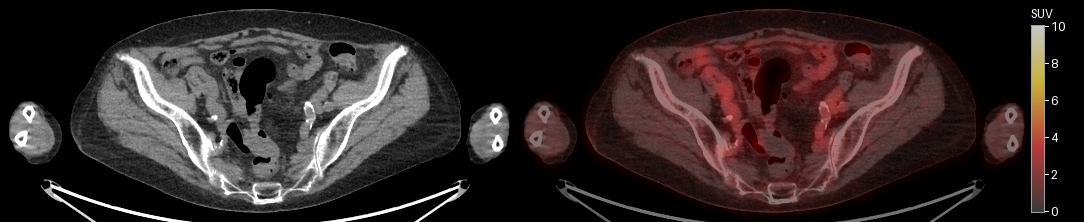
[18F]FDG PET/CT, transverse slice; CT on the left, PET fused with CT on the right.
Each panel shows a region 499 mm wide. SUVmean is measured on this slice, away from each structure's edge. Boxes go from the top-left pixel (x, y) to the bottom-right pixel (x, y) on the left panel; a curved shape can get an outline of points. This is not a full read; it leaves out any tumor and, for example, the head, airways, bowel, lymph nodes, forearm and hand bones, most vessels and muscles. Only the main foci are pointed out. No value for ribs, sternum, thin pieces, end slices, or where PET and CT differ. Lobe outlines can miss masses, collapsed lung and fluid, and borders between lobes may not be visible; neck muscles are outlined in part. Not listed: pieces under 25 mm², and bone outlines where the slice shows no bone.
The slice passes through the pelvis.
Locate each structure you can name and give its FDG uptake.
Structures:
- Left iliac artery: (324, 101) to (332, 110)
- Left iliac vein: (313, 102) to (324, 113)
- Right iliac vein: (203, 86) to (209, 95)
- Left gluteus maximus: outline (390, 129) (400, 130) (391, 142) (339, 179) (321, 185) (355, 147); SUVmean about 0.8
- Right gluteus maximus: outline (124, 133) (145, 137) (168, 149) (216, 185) (221, 193) (207, 192) (168, 167) (125, 147) (117, 138); SUVmean about 0.8
- Left gluteus medius: outline (413, 69) (420, 71) (425, 82) (423, 111) (410, 121) (380, 126) (352, 143) (352, 135) (361, 121) (389, 102); SUVmean about 0.9
- Right gluteus medius: outline (107, 79) (113, 81) (139, 111) (165, 126) (183, 149) (178, 150) (148, 133) (110, 127) (99, 110) (99, 92); SUVmean about 0.9
- Left gluteus minimus: outline (402, 59) (408, 62) (409, 67) (394, 96) (363, 116) (382, 102) (395, 66); SUVmean about 0.9
- Right gluteus minimus: outline (119, 67) (129, 73) (143, 100) (165, 117) (170, 125) (145, 112) (132, 100) (116, 75); SUVmean about 0.9
- Left iliopsoas: (322, 52) to (387, 107); SUVmean about 1.0
- Right iliopsoas: (148, 66) to (201, 110); SUVmean about 1.0
- Left ilium: outline (399, 46) (404, 47) (406, 53) (396, 62) (382, 99) (355, 118) (344, 147) (320, 176) (316, 160) (320, 135) (344, 109) (377, 88) (387, 58); SUVmean about 1.3
- Right ilium: outline (123, 54) (143, 64) (155, 91) (183, 110) (209, 140) (212, 148) (208, 157) (212, 168) (210, 177) (191, 159) (176, 125) (142, 99) (131, 67) (119, 58); SUVmean about 1.4
- Sacrum: outline (314, 157) (318, 175) (307, 190) (289, 190) (280, 201) (255, 203) (244, 192) (225, 193) (219, 179) (214, 177) (217, 171) (235, 187) (247, 192) (254, 184) (263, 183) (276, 183) (289, 189); SUVmean about 1.0